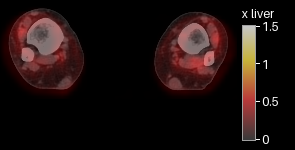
FDG PET/CT, transverse slice; fused image.
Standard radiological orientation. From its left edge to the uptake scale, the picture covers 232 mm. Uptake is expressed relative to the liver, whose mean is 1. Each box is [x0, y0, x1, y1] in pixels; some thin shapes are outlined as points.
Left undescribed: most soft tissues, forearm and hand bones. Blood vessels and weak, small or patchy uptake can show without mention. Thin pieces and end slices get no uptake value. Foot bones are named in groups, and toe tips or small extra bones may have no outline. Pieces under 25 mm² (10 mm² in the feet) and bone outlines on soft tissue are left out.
The slice passes through the lower legs.
Left fibula at [203, 51, 213, 65]. Right fibula at [21, 47, 33, 61]. The left tibia is at [177, 23, 208, 54], mean uptake 0.1 times the liver's. Right tibia, [26, 18, 63, 55], mean uptake 0.1 times the liver's.